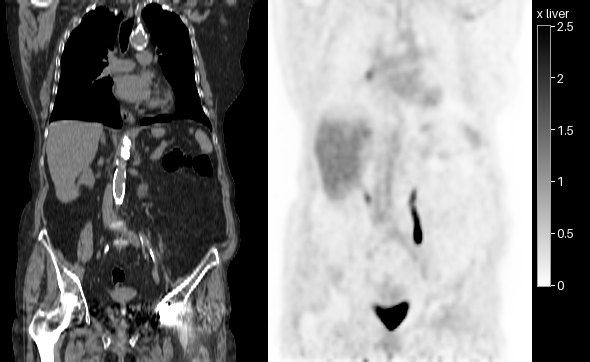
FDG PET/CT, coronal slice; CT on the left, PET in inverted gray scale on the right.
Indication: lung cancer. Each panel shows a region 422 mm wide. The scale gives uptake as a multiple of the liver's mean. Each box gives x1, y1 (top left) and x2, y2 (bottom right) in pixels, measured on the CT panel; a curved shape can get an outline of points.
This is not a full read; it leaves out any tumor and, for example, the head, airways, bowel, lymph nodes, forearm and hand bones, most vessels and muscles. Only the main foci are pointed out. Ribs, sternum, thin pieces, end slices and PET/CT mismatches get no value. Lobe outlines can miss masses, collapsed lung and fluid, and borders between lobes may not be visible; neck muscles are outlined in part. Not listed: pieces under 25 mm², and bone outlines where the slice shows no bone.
The plane lies in the middle of the trunk.
The right adrenal gland is at x1=97 y1=150 x2=102 y2=164 and x1=102 y1=134 x2=105 y2=143. Urinary bladder, x1=112 y1=318 x2=127 y2=330, peak above 2.5 times the liver's mean, the top of the scale. Right kidney at x1=79 y1=169 x2=94 y2=186. Liver x1=46 y1=122 x2=102 y2=202: mean uptake on this slice 1.1 times the whole liver's mean. Left lower lobe at outline 176,112 182,112 182,114 183,115 198,115 199,114 199,112 203,112 203,114 204,115 205,115 205,118 206,119 207,119 207,121 208,122 209,122 209,124 210,125 211,130 211,128 210,127 208,127 208,125 207,124 204,124 204,122 203,121 195,121 195,119 194,118 180,118 180,115 179,114 177,114 176,115 176,118 173,118 173,115 175,115 176,114 and x1=140 y1=115 x2=169 y2=124. Right lower lobe x1=50 y1=69 x2=121 y2=127: mean uptake 0.3 times the liver's. The right middle lobe is at x1=69 y1=66 x2=98 y2=74. Left upper lobe x1=143 y1=3 x2=202 y2=114: mean uptake 0.2 times the liver's. The right upper lobe is at x1=61 y1=6 x2=122 y2=68, mean uptake 0.2 times the liver's. Pancreas: x1=151 y1=153 x2=161 y2=161. Spleen, x1=195 y1=131 x2=212 y2=152, mean uptake 0.5 times the liver's. Stomach: x1=151 y1=128 x2=164 y2=136. Myocardium at x1=149 y1=90 x2=167 y2=111. Left atrium, x1=116 y1=75 x2=150 y2=102, mean uptake 0.7 times the liver's. The aorta is at x1=113 y1=137 x2=128 y2=205 and x1=132 y1=34 x2=145 y2=46, mean uptake 0.8 times the liver's. The left iliac artery is at outline 137,231 142,231 150,243 156,259 156,267 151,253 145,246 143,246. The left iliac vein is at x1=118 y1=225 x2=139 y2=246 and x1=152 y1=268 x2=158 y2=283. Left common iliac vein at x1=113 y1=218 x2=115 y2=221. Right iliac vein: x1=97 y1=237 x2=103 y2=255. Right common iliac vein at x1=104 y1=218 x2=107 y2=227. Inferior vena cava at x1=102 y1=184 x2=112 y2=217. Portal and splenic vein: x1=154 y1=144 x2=166 y2=152. Pulmonary artery x1=105 y1=59 x2=133 y2=74 and x1=136 y1=53 x2=151 y2=65: mean uptake 0.8 times the liver's. The left gluteus medius is at x1=207 y1=268 x2=221 y2=314, mean uptake 0.3 times the liver's. The right gluteus medius is at x1=23 y1=243 x2=44 y2=317, mean uptake 0.4 times the liver's. The left gluteus minimus is at x1=194 y1=275 x2=208 y2=314, mean uptake 0.3 times the liver's. Right gluteus minimus, x1=39 y1=259 x2=57 y2=308, mean uptake 0.3 times the liver's. Left iliopsoas: outline 156,250 159,250 164,256 164,267 170,280 176,281 177,278 184,278 175,289 167,289. Right iliopsoas, outline 86,225 90,225 92,249 89,258 85,262 81,277 76,277 64,264 60,264 57,256 60,253 67,262 78,261 80,234 83,233, mean uptake 0.3 times the liver's. The left hip bone is at outline 212,247 216,250 218,264 212,264 211,267 204,271 196,286 188,293 183,308 180,311 172,312 172,324 160,324 159,320 155,320 156,306 165,299 168,293 172,293 187,278 195,274 199,265 202,265 207,258, mean uptake 0.3 times the liver's. Left pubic bone at x1=129 y1=337 x2=136 y2=345. Right ilium and acetabulum, outline 43,228 46,231 49,246 57,261 67,271 71,271 71,274 75,275 79,281 85,305 87,306 89,324 87,324 85,315 82,314 77,305 72,305 71,302 64,302 61,299 56,268 39,239 39,231 42,231, mean uptake 0.4 times the liver's. Right pubic bone: x1=102 y1=337 x2=109 y2=349. The left femur is at x1=159 y1=309 x2=161 y2=314. The right femur is at x1=29 y1=300 x2=81 y2=361, mean uptake 0.2 times the liver's. Right humerus at x1=31 y1=0 x2=52 y2=5. Vertebra: x1=116 y1=240 x2=124 y2=242. Right ribs at x1=86 y1=6 x2=94 y2=11 and x1=73 y1=19 x2=79 y2=27 and x1=65 y1=31 x2=68 y2=36 and x1=59 y1=44 x2=63 y2=52 and x1=56 y1=59 x2=58 y2=65 and x1=55 y1=72 x2=58 y2=80 and x1=53 y1=87 x2=56 y2=93 and x1=50 y1=103 x2=52 y2=111 and x1=45 y1=128 x2=47 y2=136 and x1=40 y1=159 x2=42 y2=164. Left ribs: x1=162 y1=6 x2=170 y2=11 and x1=189 y1=28 x2=193 y2=33 and x1=191 y1=41 x2=195 y2=46 and x1=194 y1=56 x2=197 y2=65 and x1=195 y1=75 x2=199 y2=83 and x1=198 y1=87 x2=202 y2=96 and x1=203 y1=106 x2=207 y2=114 and x1=214 y1=134 x2=216 y2=143.
On PET there is increased uptake at x1=108 y1=303 x2=139 y2=330, in or next to the urinary bladder (peak above 2.5 times the liver's mean, the top of the scale).
There is also increased uptake at x1=145 y1=209 x2=153 y2=242 (peak above 2.5 times the liver's mean, the top of the scale), outside the named organs.